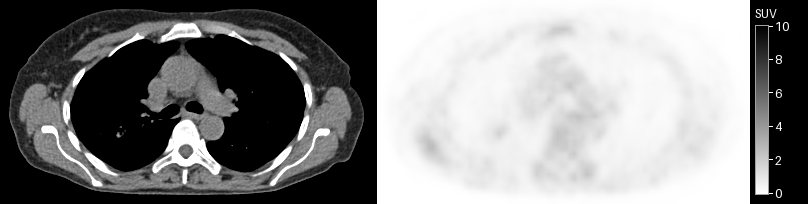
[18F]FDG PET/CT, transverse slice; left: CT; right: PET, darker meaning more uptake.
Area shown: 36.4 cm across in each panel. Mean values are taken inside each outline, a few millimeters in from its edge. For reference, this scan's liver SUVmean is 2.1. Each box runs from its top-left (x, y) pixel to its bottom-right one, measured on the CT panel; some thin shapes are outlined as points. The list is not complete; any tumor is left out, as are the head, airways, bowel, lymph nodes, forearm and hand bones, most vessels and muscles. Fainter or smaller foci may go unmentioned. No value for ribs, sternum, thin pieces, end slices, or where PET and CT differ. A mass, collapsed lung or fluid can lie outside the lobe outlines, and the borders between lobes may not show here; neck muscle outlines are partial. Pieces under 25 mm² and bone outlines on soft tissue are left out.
Chest.
Lower lobe of the left lung (207, 120) to (289, 170): mean SUV 0.5, well below the liver. The lower lobe of the right lung is at (85, 119) to (178, 170), mean SUV 0.6, well below the liver. Upper lobe of the left lung (187, 36) to (304, 139): mean SUV 0.3, well below the liver. Upper lobe of the right lung, (71, 40) to (176, 143), mean SUV 0.4, well below the liver. The aorta is at (162, 56) to (196, 90) and (199, 114) to (224, 139), mean SUV 1.4, below the liver. Pulmonary artery (199, 82) to (230, 113): mean SUV 1.3, below the liver. Left paraspinal muscles (190, 167) to (216, 186): mean SUV 1.5. The right paraspinal muscles are at (153, 165) to (180, 184), mean SUV 1.4. Left scapula at (272, 128) to (328, 183). The right scapula is at outline (43, 126) (55, 128) (60, 147) (70, 157) (83, 165) (99, 184) (93, 184) (86, 171) (62, 153) (58, 147) (56, 137) (52, 133) (43, 132). Sternum at (165, 23) to (199, 39). The vertebrae (parts of two levels) are at outline (185, 120) (198, 134) (196, 149) (215, 165) (218, 172) (213, 173) (196, 161) (190, 164) (173, 161) (154, 172) (154, 164) (174, 149) (173, 130) and (184, 170) to (187, 183). The right ribs are at (108, 34) to (141, 56) and (73, 70) to (84, 86) and (64, 102) to (69, 124) and (70, 133) to (79, 150) and (167, 141) to (172, 152) and (87, 154) to (116, 175). Left ribs: (228, 31) to (249, 43) and (281, 54) to (297, 70) and (304, 85) to (310, 106) and (298, 117) to (307, 139) and (199, 140) to (219, 168) and (259, 148) to (290, 173).